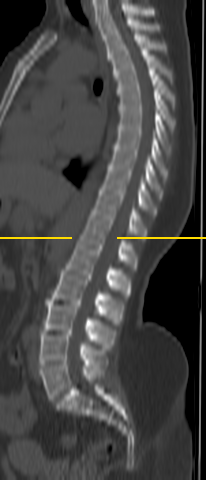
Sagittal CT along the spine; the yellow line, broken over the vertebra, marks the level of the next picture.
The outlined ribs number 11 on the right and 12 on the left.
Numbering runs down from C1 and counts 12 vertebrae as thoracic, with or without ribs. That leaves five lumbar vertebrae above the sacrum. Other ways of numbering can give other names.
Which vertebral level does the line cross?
The line runs through the body of T12.
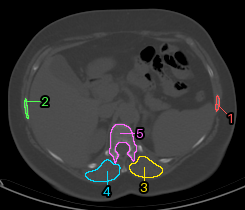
Transverse CT slice, bone window.
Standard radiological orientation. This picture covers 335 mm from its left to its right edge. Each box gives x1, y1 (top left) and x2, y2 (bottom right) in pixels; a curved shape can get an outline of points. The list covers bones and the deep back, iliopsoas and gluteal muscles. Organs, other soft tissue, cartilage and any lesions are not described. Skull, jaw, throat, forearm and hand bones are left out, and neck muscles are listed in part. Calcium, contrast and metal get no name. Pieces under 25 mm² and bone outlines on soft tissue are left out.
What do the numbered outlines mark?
1: left 9th rib
2: right 9th rib
3: left deep back muscles
4: right deep back muscles
5: T12 vertebra
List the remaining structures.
Part of T11: x1=121 y1=168 x2=125 y2=171
Left 8th rib: x1=207 y1=65 x2=213 y2=77
Left 10th rib: x1=193 y1=135 x2=204 y2=147
Left 11th rib: x1=159 y1=158 x2=170 y2=162
Right 8th rib: x1=31 y1=67 x2=36 y2=72
Right 10th rib: x1=48 y1=150 x2=62 y2=162
Right 11th rib: x1=88 y1=163 x2=97 y2=167